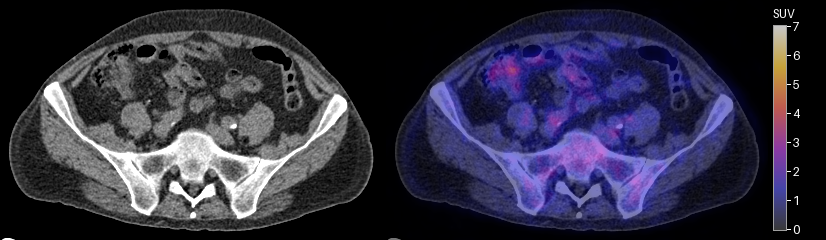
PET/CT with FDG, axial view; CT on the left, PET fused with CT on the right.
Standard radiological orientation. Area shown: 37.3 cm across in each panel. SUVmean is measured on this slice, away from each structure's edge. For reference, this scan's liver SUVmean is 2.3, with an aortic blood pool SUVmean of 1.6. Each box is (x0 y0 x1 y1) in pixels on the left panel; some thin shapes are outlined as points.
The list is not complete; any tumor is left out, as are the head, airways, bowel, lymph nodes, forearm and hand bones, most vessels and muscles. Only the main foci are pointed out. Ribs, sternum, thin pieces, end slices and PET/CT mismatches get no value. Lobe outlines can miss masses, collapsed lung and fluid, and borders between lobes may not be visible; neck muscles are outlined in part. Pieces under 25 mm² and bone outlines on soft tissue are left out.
The slice passes through the pelvis.
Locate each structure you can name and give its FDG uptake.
Structures:
Left iliac artery: (222 117 236 128)
Right iliac artery: (160 111 181 124)
Left iliac vein: (206 123 233 145); SUVmean 1.7, below the liver
Right iliac vein: (152 122 168 138)
Left deep back muscles: (199 197 227 218); SUVmean 0.8
Right deep back muscles: (159 194 187 218); SUVmean 1.0
Left gluteus maximus: (260 194 291 213); SUVmean 0.7
Right gluteus maximus: (78 182 128 213); SUVmean 0.6
Left gluteus medius: outline 340,119 345,123 344,136 330,158 293,187 266,196 266,188 283,166 315,145; SUVmean 0.7
Right gluteus medius: outline 43,111 53,114 80,145 113,169 121,177 124,190 109,187 52,158 40,133; SUVmean 0.7
Left psoas: (239 105 271 141); SUVmean 1.2
Left iliacus: outline 320,105 324,105 321,119 301,144 276,156 262,153 265,146 276,142 283,134 301,132; SUVmean 0.8
Right iliacus: outline 75,114 85,125 111,126 130,140 131,147 117,150 92,138 78,125; SUVmean 0.8
Right psoas: (122 103 150 134); SUVmean 1.4
Left ilium: outline 334,94 345,100 345,110 324,133 289,156 271,174 259,192 253,213 237,218 231,208 234,189 254,173 259,159 276,160 304,145 319,125; SUVmean 1.6
Right ilium: outline 52,82 59,83 74,122 88,137 111,151 131,152 131,164 153,185 158,196 158,202 148,215 132,207 131,192 114,165 90,142 80,138 46,98 45,88; SUVmean 1.4
Sacrum: (131 131 258 193) and outline 172,182 178,183 192,199 198,197 208,185 213,185 214,195 205,196 195,202 192,207 191,202 184,195 169,190; SUVmean 1.9